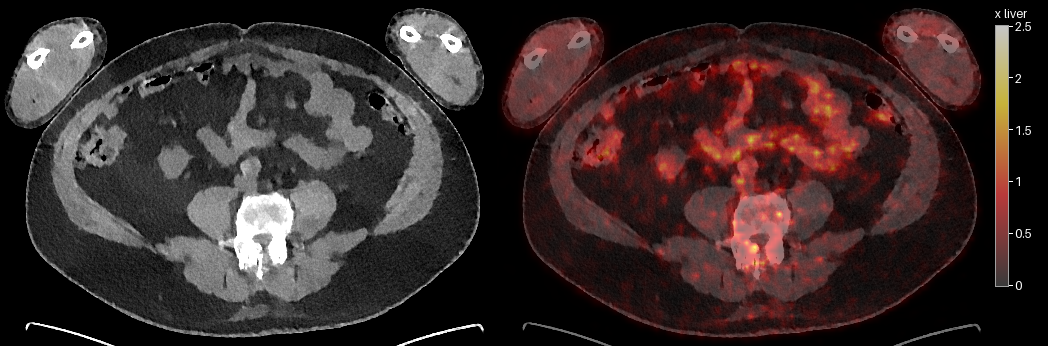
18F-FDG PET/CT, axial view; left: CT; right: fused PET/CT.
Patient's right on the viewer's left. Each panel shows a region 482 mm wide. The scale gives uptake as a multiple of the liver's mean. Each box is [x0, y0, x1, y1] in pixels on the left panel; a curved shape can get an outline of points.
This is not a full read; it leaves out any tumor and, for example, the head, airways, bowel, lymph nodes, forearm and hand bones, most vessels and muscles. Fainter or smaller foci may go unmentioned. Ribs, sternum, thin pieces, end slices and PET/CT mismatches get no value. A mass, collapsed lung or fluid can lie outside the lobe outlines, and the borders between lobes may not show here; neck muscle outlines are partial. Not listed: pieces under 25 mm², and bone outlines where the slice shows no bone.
Abdomen.
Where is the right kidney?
At [159, 147, 188, 177].
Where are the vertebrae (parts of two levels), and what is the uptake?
At [220, 194, 291, 267] and [246, 249, 257, 265] and [269, 249, 279, 262] and [258, 256, 262, 278]; mean uptake 0.6 times the liver's.
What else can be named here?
Right psoas: [192, 188, 234, 234]; mean uptake 0.3 times the liver's
Inferior vena cava: [235, 176, 257, 192]; mean uptake 0.9 times the liver's
Right deep back muscles: [188, 249, 254, 299]; mean uptake 0.3 times the liver's
Left psoas: [292, 182, 333, 233]; mean uptake 0.2 times the liver's
Left deep back muscles: [269, 246, 333, 298]; mean uptake 0.3 times the liver's
Aorta: [242, 159, 260, 175]